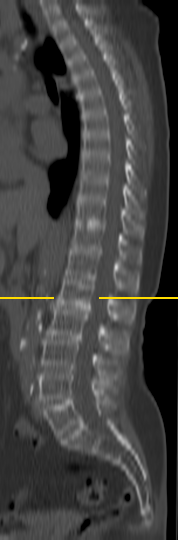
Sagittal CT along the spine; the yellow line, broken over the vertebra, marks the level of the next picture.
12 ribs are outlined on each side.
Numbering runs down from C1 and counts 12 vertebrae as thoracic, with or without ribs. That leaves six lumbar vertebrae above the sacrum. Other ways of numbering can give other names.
The slice is at L2.
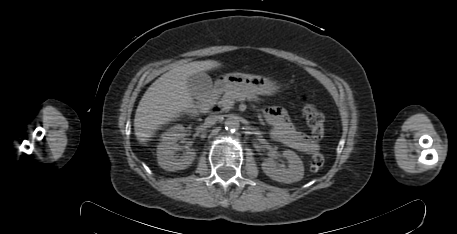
CT, axial slice, soft-tissue window.
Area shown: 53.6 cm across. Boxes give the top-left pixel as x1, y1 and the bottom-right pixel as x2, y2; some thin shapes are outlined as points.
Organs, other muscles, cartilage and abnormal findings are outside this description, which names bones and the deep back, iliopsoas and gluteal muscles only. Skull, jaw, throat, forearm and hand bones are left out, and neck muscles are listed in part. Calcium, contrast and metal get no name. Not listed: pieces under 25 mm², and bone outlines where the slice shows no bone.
The L2 vertebra is at x1=199 y1=138 x2=254 y2=187. The left rib 11 is at x1=337 y1=141 x2=343 y2=152. Left rib 12: x1=302 y1=181 x2=314 y2=187. Right rib 11 at x1=125 y1=122 x2=129 y2=135. Right rib 12 at x1=143 y1=164 x2=150 y2=173. Left paraspinal muscles: x1=230 y1=186 x2=284 y2=210. Right paraspinal muscles at x1=161 y1=183 x2=221 y2=206. Left psoas muscle: x1=245 y1=152 x2=255 y2=176. Right psoas muscle at x1=198 y1=155 x2=207 y2=173.